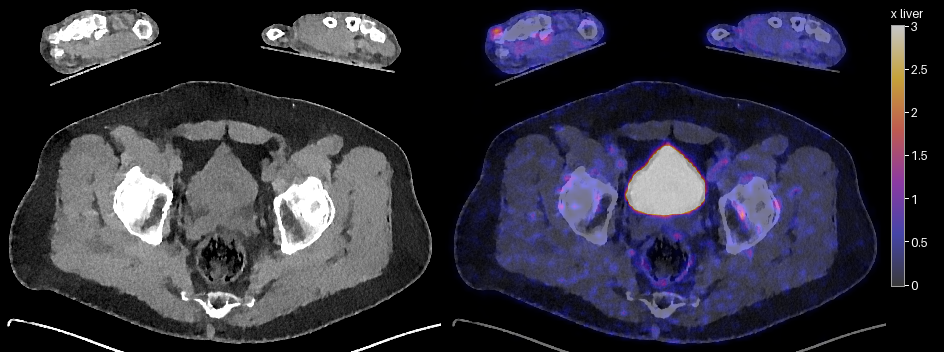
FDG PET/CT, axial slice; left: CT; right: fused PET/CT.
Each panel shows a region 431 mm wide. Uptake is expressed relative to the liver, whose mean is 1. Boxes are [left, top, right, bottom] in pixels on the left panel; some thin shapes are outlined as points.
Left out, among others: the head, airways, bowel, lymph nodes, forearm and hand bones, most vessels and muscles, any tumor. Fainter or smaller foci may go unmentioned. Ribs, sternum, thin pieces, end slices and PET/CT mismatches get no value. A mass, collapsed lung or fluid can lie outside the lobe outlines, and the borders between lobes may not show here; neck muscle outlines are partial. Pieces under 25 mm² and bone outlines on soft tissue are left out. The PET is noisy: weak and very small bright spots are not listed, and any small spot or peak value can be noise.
Pelvis.
Anatomy and uptake:
- Urinary bladder: [188, 148, 257, 213]; peak above 3 times the liver's mean, the top of the scale
- Left external iliac or femoral artery: [274, 154, 285, 165]
- Right external iliac or femoral artery: [165, 146, 173, 157]
- Left external iliac or femoral vein: [262, 163, 276, 180]
- Right external iliac or femoral vein: [170, 155, 181, 171]
- Left gluteus maximus: outline 385,232 389,238 389,253 381,270 372,276 314,297 272,319 257,320 250,316 257,303 282,281 306,269 341,260; mean uptake 0.2 times the liver's
- Right gluteus maximus: outline 59,218 64,218 86,243 115,252 162,275 184,303 184,316 170,316 135,294 60,265 53,250; mean uptake 0.2 times the liver's
- Left gluteus medius: [320, 168, 386, 257]; mean uptake 0.2 times the liver's
- Right gluteus medius: [60, 149, 101, 242]; mean uptake 0.2 times the liver's
- Left gluteus minimus: outline 343,166 350,166 349,214 338,236 324,247 317,248 316,244 336,214 337,172; mean uptake 0.2 times the liver's
- Right gluteus minimus: [96, 168, 124, 231]; mean uptake 0.2 times the liver's
- Left iliopsoas: [274, 144, 327, 187]; mean uptake 0.3 times the liver's
- Right iliopsoas: [125, 136, 172, 180]; mean uptake 0.3 times the liver's
- Left ilium and acetabulum: [274, 176, 336, 253]; mean uptake 0.4 times the liver's
- Right ilium and acetabulum: [114, 165, 171, 244]; mean uptake 0.3 times the liver's
- Sacrum: [181, 291, 254, 318]; mean uptake 0.2 times the liver's